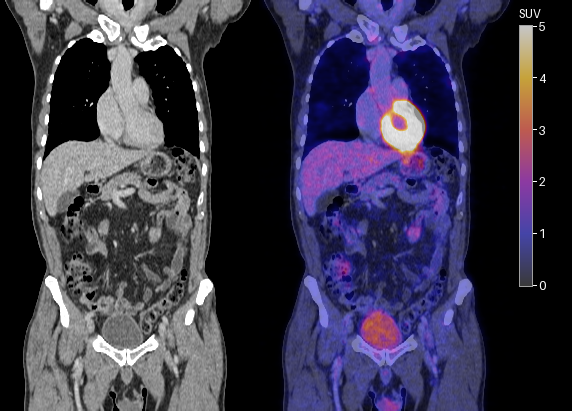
FDG PET/CT, coronal slice; left: CT; right: fused PET/CT.
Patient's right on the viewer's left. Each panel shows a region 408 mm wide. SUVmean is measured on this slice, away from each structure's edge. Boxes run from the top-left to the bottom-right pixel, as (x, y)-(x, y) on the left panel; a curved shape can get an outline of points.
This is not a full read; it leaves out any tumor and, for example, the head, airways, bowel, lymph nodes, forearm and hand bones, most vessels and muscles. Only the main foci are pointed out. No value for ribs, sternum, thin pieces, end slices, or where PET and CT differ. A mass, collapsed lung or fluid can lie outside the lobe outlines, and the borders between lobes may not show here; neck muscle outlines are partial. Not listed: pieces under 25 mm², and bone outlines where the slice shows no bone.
The plane lies in the middle of the trunk.
Urinary bladder, (102, 313)-(142, 348), peak SUV 3.3 in this picture. Gallbladder, (56, 190)-(78, 211), SUVmean about 0.4. The liver is at (42, 141)-(149, 215), SUVmean about 1.7. Left lower lobe at (164, 107)-(198, 155). Right lower lobe: outline (63, 124) (76, 124) (85, 131) (93, 131) (99, 134) (90, 140) (78, 140) (77, 138) (63, 140) (54, 145) (43, 157) (49, 133) (52, 133) (56, 128) (59, 129) (59, 126). Right middle lobe, (48, 83)-(105, 132), SUVmean about 0.5. The left upper lobe is at (135, 45)-(195, 136), SUVmean about 0.6. The right upper lobe is at (53, 38)-(108, 85), SUVmean about 0.6. Pancreas, (100, 171)-(140, 200), SUVmean about 1.2. Stomach (140, 150)-(170, 175): SUVmean about 1.9. Left thyroid lobe: (127, 0)-(141, 23). Right thyroid lobe: (116, 0)-(126, 23). The myocardium is at outline (140, 107) (149, 109) (163, 122) (165, 136) (161, 144) (156, 147) (138, 147) (137, 145) (128, 144) (124, 140) (125, 122) (129, 136) (138, 143) (146, 143) (147, 145) (156, 141) (159, 136) (157, 122) (149, 115) (140, 112), over SUV 5, where the scale ends. Right atrium (95, 90)-(123, 136): SUVmean about 1.2. The left ventricle is at (126, 109)-(158, 144), over SUV 5, where the scale ends. The aorta is at (110, 51)-(135, 112), SUVmean about 1.3. The left external iliac artery is at (161, 315)-(167, 322). The right external iliac artery is at (85, 312)-(93, 318). Left external iliac or femoral vein: (158, 321)-(165, 337). Right external iliac or femoral vein: (87, 319)-(93, 331). The inferior vena cava is at (103, 137)-(114, 144). The portal and splenic vein is at (112, 188)-(135, 196) and (87, 165)-(92, 170). Pulmonary artery, (132, 77)-(148, 102), SUVmean about 1.5. Right gluteus medius at (34, 310)-(41, 331). Right gluteus minimus at (47, 293)-(55, 326). The left iliopsoas is at (169, 293)-(196, 359), SUVmean about 0.8. The right iliopsoas is at (58, 295)-(85, 365), SUVmean about 0.8. The left pubic bone is at outline (152, 334) (158, 343) (156, 348) (146, 350) (132, 365) (129, 365) (127, 363) (127, 349) (134, 349) (141, 343) (146, 342), SUVmean about 1.2. Left ilium (195, 278)-(212, 303): SUVmean about 0.8. The left hip bone is at (185, 308)-(193, 324). Right pubic bone outline (98, 334) (108, 345) (117, 351) (123, 351) (125, 358) (123, 365) (119, 365) (104, 352) (94, 350) (90, 342) (85, 342) (84, 338) (93, 340): SUVmean about 1.2. Right ilium, outline (46, 276) (55, 278) (62, 303) (67, 312) (67, 327) (61, 324) (61, 315) (59, 314) (61, 310) (45, 282), SUVmean about 1.0. The left clavicle is at (135, 24)-(147, 42), SUVmean about 1.1. The right clavicle is at (98, 15)-(118, 40), SUVmean about 1.0. Right humerus at (40, 0)-(51, 10). Sternum at (131, 38)-(141, 46). Right ribs at (87, 30)-(101, 40) and (68, 41)-(74, 46) and (56, 56)-(60, 63) and (50, 75)-(53, 82) and (46, 94)-(49, 100) and (44, 114)-(48, 123) and (42, 135)-(45, 144) and (37, 158)-(41, 168) and (37, 188)-(41, 196). Left ribs at (154, 36)-(165, 44) and (174, 49)-(180, 55) and (187, 64)-(190, 70) and (192, 83)-(196, 89) and (196, 103)-(198, 110) and (199, 122)-(201, 130) and (199, 141)-(203, 151) and (202, 163)-(205, 174) and (199, 191)-(203, 202) and (201, 212)-(203, 215).